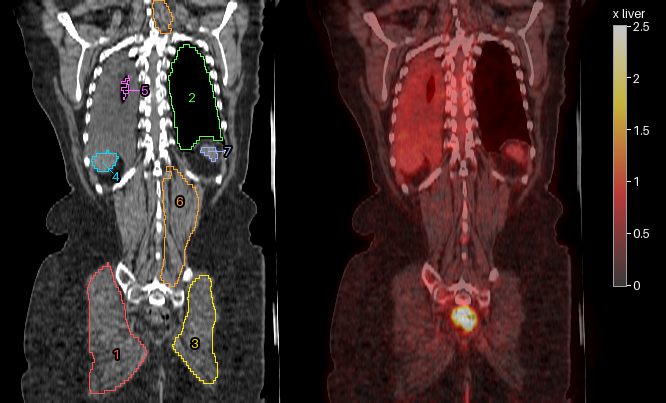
18F-FDG PET/CT, coronal view; CT on the left, PET fused with CT on the right.
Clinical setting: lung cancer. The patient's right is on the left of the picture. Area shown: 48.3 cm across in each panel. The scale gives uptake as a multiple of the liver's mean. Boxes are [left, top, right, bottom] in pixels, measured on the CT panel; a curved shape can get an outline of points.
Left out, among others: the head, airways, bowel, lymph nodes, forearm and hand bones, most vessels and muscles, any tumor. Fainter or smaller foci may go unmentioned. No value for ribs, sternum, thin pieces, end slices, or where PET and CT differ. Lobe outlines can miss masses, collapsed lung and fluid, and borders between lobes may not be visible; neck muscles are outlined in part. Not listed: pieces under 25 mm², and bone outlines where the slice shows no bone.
The plane lies in the back part of the trunk.
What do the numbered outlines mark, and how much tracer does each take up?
1: right gluteus maximus, mean uptake 0.3 times the liver's
2: left lower lobe, mean uptake 0.3 times the liver's
3: left gluteus maximus, mean uptake 0.3 times the liver's
4: liver, here 0.8 times the whole liver's mean
5: right lower lobe
6: left deep back muscles, mean uptake 0.3 times the liver's
7: spleen
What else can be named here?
Right deep back muscles: [117, 175, 155, 283] and [128, 3, 148, 36]; mean uptake 0.3 times the liver's
Left ilium: [183, 269, 192, 280]
Right ilium: [116, 262, 133, 290]; mean uptake 0.6 times the liver's
Sacrum: [128, 278, 183, 305]; mean uptake 0.5 times the liver's
Left scapula: outline 229,3 236,3 235,8 218,34 226,66 226,83 224,83 224,62 217,37 213,33 202,33 201,28 208,28 209,31 218,28 223,21
Right scapula: outline 61,12 66,12 77,36 82,37 82,40 86,41 87,44 94,44 95,41 100,41 101,37 103,37 104,41 104,43 97,43 96,46 87,46 84,50 78,75 80,99 76,99 76,87 82,47 75,40 75,37 68,33 65,25 59,21; mean uptake 0.4 times the liver's
Vertebrae (parts of 17 levels): [144, 0, 149, 2] and [147, 9, 150, 15] and [150, 19, 152, 27] and [150, 28, 157, 40] and [134, 34, 172, 49] and [139, 47, 150, 58] and [157, 47, 165, 55] and [145, 59, 148, 74] and [157, 62, 160, 71] and [144, 75, 149, 90] and [155, 75, 160, 86] and [144, 91, 151, 102] and [155, 91, 162, 102] and [158, 103, 162, 115] and [144, 106, 150, 115] and [160, 119, 164, 130] and [145, 122, 150, 130] and [160, 131, 168, 155] and [144, 134, 151, 152] and [143, 150, 149, 165] and [165, 150, 169, 165] and [152, 159, 161, 174] and [144, 172, 147, 177] and [156, 181, 160, 196] and [156, 200, 160, 218] and [157, 222, 160, 230] and [156, 253, 159, 258]
Right ribs: [117, 37, 132, 49] and [129, 47, 136, 55] and [100, 50, 110, 61] and [136, 59, 142, 65] and [94, 69, 100, 77] and [139, 72, 143, 83] and [89, 84, 94, 93] and [140, 87, 143, 96] and [86, 100, 91, 108] and [139, 103, 143, 111] and [86, 112, 88, 124] and [139, 119, 143, 127] and [83, 134, 86, 143] and [138, 137, 143, 149] and [84, 156, 88, 165] and outline 129,169 134,169 131,177 129,177 128,180 125,180 124,183 121,184 121,186 116,186 115,190 113,190 114,184 116,184 117,181 120,180 120,178 123,178 126,172 129,171 and [96, 184, 101, 193]
Left ribs: [174, 34, 189, 40] and [198, 41, 207, 49] and [166, 47, 174, 52] and [206, 56, 213, 65] and [163, 59, 168, 68] and [210, 72, 216, 80] and [161, 72, 165, 80] and [214, 84, 218, 93] and [161, 87, 165, 96] and [218, 100, 221, 108] and [163, 100, 168, 108] and [166, 119, 171, 127] and [221, 122, 225, 130] and [169, 137, 173, 143] and [225, 147, 228, 158] and [186, 172, 196, 180] and [216, 175, 220, 183]
There is also increased uptake at [147, 309, 168, 330] (peak over 2.5 x liver, where the scale ends).